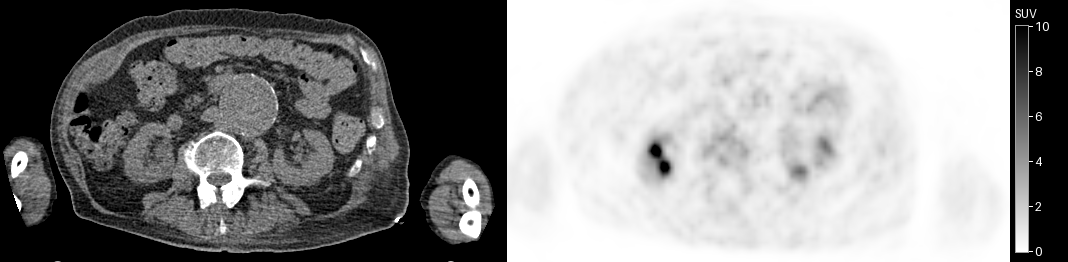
18F-FDG PET/CT, axial view; left: CT; right: PET, darker meaning more uptake.
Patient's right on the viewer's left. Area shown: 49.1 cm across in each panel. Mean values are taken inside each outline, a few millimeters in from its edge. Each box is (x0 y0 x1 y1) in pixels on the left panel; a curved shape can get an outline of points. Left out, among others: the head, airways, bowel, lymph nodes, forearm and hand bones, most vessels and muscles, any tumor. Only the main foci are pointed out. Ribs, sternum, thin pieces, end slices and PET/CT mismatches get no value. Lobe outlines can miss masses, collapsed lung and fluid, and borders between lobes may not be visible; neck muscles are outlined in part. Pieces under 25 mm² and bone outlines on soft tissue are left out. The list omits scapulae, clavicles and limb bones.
The slice passes through the abdomen.
The left kidney is at (272 130 333 184), SUVmean 3.0. Right kidney, (123 122 173 182), SUVmean 3.2. Pancreas: (186 96 199 104). Aorta (223 74 277 133): SUVmean 1.3. Inferior vena cava: (201 107 219 121). Left deep back muscles, (229 191 291 236), SUVmean 0.8. Right deep back muscles, (151 197 216 236), SUVmean 0.8. Left psoas (254 143 273 178): SUVmean 0.8. Right psoas, (172 151 188 186), SUVmean 0.7. Vertebrae (parts of two levels), (186 133 268 207) and (204 190 214 204) and (223 190 233 207) and (220 220 225 230), SUVmean 2.4. Left ribs at (368 137 374 152) and (351 160 360 173).
Increased uptake in or close to the left kidney lies at (285 166 299 176) and (312 138 324 153); highest among them: peak SUV 5.8 in this picture. Increased uptake in or close to the right kidney lies at (140 139 164 178); peak above SUV 10, the top of the scale.